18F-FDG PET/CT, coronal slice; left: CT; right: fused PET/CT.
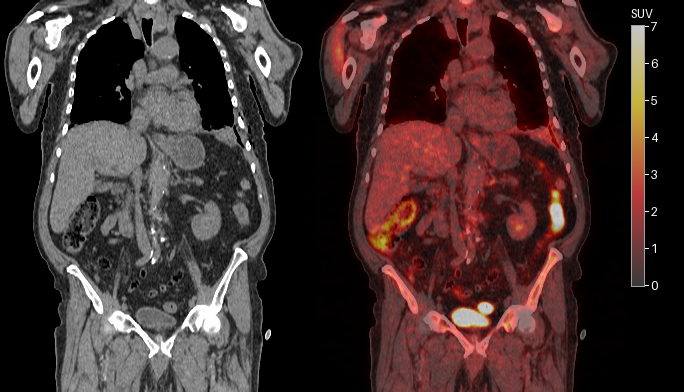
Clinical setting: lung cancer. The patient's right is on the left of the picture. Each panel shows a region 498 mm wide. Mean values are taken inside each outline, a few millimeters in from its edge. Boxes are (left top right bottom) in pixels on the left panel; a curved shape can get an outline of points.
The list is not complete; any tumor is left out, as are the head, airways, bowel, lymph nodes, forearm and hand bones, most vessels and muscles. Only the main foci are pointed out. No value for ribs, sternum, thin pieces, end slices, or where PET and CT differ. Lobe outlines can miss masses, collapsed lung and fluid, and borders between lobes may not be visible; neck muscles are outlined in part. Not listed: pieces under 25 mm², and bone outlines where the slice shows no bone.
The plane lies in the middle of the trunk.
[{"structure": "left adrenal gland", "location": "(173 174 186 187)"}, {"structure": "urinary bladder", "location": "(135 306 175 327)", "uptake": "peak above SUV 7, the top of the scale"}, {"structure": "gallbladder", "location": "(96 188 101 192)"}, {"structure": "left kidney", "location": "(191 201 219 239)", "uptake": "SUVmean 1.9"}, {"structure": "liver", "location": "(49 122 145 232)", "uptake": "SUVmean 1.9"}, {"structure": "right lower lobe", "location": "(80 113 129 123)", "uptake": "SUVmean 0.6"}, {"structure": "right middle lobe", "location": "(70 77 129 125)", "uptake": "SUVmean 0.5"}, {"structure": "left upper lobe", "location": "(174 17 240 143)", "uptake": "SUVmean 0.5 outside the focus"}, {"structure": "right upper lobe", "location": "(76 19 142 82)", "uptake": "SUVmean 0.4"}, {"structure": "pancreas", "location": "(124 189 132 205) and (191 178 203 185)"}, {"structure": "spleen", "location": "(241 180 248 188)"}, {"structure": "stomach", "location": "(161 135 203 170)", "uptake": "SUVmean 1.2"}, {"structure": "left thyroid lobe", "location": "(152 8 165 31)", "uptake": "SUVmean 1.5"}, {"structure": "right thyroid lobe", "location": "(134 8 136 14)"}, {"structure": "myocardium", "location": "(171 96 199 130)", "uptake": "SUVmean 1.3"}, {"structure": "left atrium", "location": "(143 88 177 125)", "uptake": "SUVmean 1.5"}, {"structure": "right atrium", "location": "(133 107 147 121)", "uptake": "SUVmean 1.4"}, {"structure": "left ventricle", "location": "(171 103 187 125)"}, {"structure": "aorta", "location": "(150 161 167 209) and (154 39 178 57) and (152 229 156 247)", "uptake": "SUVmean 1.5"}, {"structure": "left common iliac artery", "location": "(152 246 159 263)"}, {"structure": "left external iliac artery", "location": "(191 294 195 299)"}, {"structure": "right common iliac artery", "location": "(136 248 153 265)"}, {"structure": "right iliac artery", "location": "(121 294 126 299)"}, {"structure": "left external iliac or femoral vein", "location": "(188 298 194 307)"}, {"structure": "right iliac or femoral vein", "location": "(121 302 126 310)"}, {"structure": "inferior vena cava", "location": "outline 129,158 137,159 140,163 138,200 140,220 144,225 149,244 148,248 140,247 137,241 135,188 132,173 127,172 127,159 and (129 116 148 140)", "uptake": "SUVmean 1.3"}, {"structure": "portal and splenic vein", "location": "(95 165 116 175) and (118 174 123 177) and (185 178 189 181)"}, {"structure": "pulmonary artery", "location": "(145 66 176 83)", "uptake": "SUVmean 1.3"}, {"structure": "left gluteus medius", "location": "(235 264 248 316)", "uptake": "SUVmean 1.0"}, {"structure": "right gluteus medius", "location": "(71 293 74 303)"}, {"structure": "left gluteus minimus", "location": "(226 274 238 320)", "uptake": "SUVmean 0.9"}, {"structure": "right gluteus minimus", "location": "(74 278 86 310)", "uptake": "SUVmean 0.8"}, {"structure": "left iliopsoas", "location": "outline 230,259 228,269 220,279 210,301 208,303 199,303 197,301 198,289 191,273 190,263 195,266 201,284 212,285 223,273 and (215 330 227 346)", "uptake": "SUVmean 1.1"}, {"structure": "right iliopsoas", "location": "outline 91,283 101,291 114,296 118,304 117,310 108,316 105,314 103,304 92,288 and (91 332 104 350)", "uptake": "SUVmean 1.0"}, {"structure": "left hip bone around the acetabulum", "location": "outline 235,248 242,249 246,258 238,263 231,272 219,310 209,312 198,329 193,329 192,331 189,327 181,329 190,309 201,304 204,306 211,305 216,289 234,258", "uptake": "SUVmean 2.7"}, {"structure": "left hip bone", "location": "(161 334 175 355)", "uptake": "SUVmean 2.2"}, {"structure": "right hip bone", "location": "outline 115,311 121,311 138,324 140,329 156,343 158,350 149,357 150,349 139,333 115,329 115,326 109,320", "uptake": "SUVmean 2.2"}, {"structure": "right ilium", "location": "outline 70,264 75,264 81,275 97,294 101,304 101,312 98,312 94,307 91,298 85,292 82,281 66,269", "uptake": "SUVmean 2.6"}, {"structure": "left femur", "location": "(202 317 220 333)", "uptake": "SUVmean 0.6"}, {"structure": "right femur", "location": "(107 326 109 329)"}, {"structure": "left humerus", "location": "(255 47 269 76)", "uptake": "SUVmean 1.1"}, {"structure": "right humerus", "location": "(27 56 40 87)", "uptake": "SUVmean 1.1"}, {"structure": "left scapula", "location": "(221 6 246 31) and (247 0 259 7)", "uptake": "SUVmean 2.3"}, {"structure": "right scapula", "location": "(45 15 70 48) and (27 11 42 22)", "uptake": "SUVmean 1.5"}, {"structure": "vertebra", "location": "(147 0 154 3)"}, {"structure": "right ribs", "location": "(102 17 114 23) and (87 30 95 37) and (77 43 83 50) and (72 56 76 63) and (70 73 74 80) and (68 88 72 97) and (66 105 70 113) and (63 124 67 134) and (56 148 60 157) and (51 174 52 181)"}, {"structure": "left ribs", "location": "(182 13 191 18) and (201 24 210 31) and (213 38 219 44) and (220 51 225 57) and (224 62 229 70) and (228 81 231 87) and (232 98 236 106) and (238 116 243 128) and (246 143 250 151) and (251 163 253 172)"}]
A focus of increased uptake lies in the right arm or shoulder, at (20 41 28 67); peak SUV 3.7 in this picture. A focus of increased uptake lies at the edge of the left upper lobe, at (236 133 240 142); peak SUV 3.2 in this picture. There is a focus of increased uptake in the chest, left of the midline, next to the left upper lobe (peak SUV 3.1 in this picture), at (230 128 233 132). A focus of increased uptake lies in the lower neck, near the midline, next to the spine, at (150 2 152 5); peak SUV 2.8 in this picture. A focus of increased uptake lies in the chest, left of the midline, next to the left upper lobe and a left rib, at (234 124 236 127); peak SUV 2.7 in this picture. At the edge of a vertebra, degenerative change or muscle can take up FDG; infection, inflammation or a tumor can look the same.
There is also increased uptake at (57 234 72 248) and (72 221 75 228) (highest among them: peak SUV 5.4 in this picture), outside the named organs. Uptake is also increased at (235 191 248 232), (86 214 98 226) and (77 214 81 217) (highest among them: peak above SUV 7, the top of the scale).